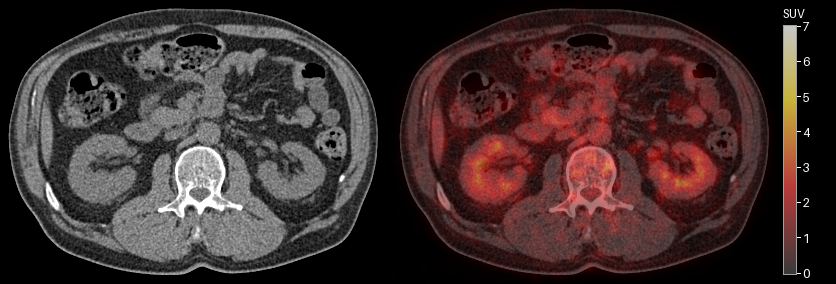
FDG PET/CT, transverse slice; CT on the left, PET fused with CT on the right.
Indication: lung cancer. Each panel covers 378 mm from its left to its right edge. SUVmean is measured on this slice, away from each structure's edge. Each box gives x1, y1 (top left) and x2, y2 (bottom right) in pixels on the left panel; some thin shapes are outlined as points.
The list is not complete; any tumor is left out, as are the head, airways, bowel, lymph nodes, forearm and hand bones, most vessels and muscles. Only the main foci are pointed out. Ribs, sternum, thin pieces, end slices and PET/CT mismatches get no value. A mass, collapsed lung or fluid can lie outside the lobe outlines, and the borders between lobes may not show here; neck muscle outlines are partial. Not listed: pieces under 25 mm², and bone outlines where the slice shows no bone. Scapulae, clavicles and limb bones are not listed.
Abdominal level.
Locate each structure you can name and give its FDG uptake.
[{"structure": "left kidney", "location": "x1=257 y1=142 x2=326 y2=198", "uptake": "SUVmean 2.3"}, {"structure": "right kidney", "location": "x1=68 y1=135 x2=135 y2=201", "uptake": "SUVmean 2.2"}, {"structure": "liver", "location": "x1=40 y1=104 x2=52 y2=164"}, {"structure": "pancreas", "location": "x1=153 y1=107 x2=186 y2=126", "uptake": "SUVmean 2.0"}, {"structure": "aorta", "location": "x1=196 y1=121 x2=219 y2=143", "uptake": "SUVmean 1.9"}, {"structure": "inferior vena cava", "location": "x1=165 y1=127 x2=184 y2=140"}, {"structure": "left deep back muscles", "location": "x1=205 y1=208 x2=281 y2=255", "uptake": "SUVmean 0.8"}, {"structure": "right deep back muscles", "location": "x1=116 y1=213 x2=193 y2=258", "uptake": "SUVmean 0.8"}, {"structure": "left psoas", "location": "x1=227 y1=153 x2=249 y2=197", "uptake": "SUVmean 0.7"}, {"structure": "right psoas", "location": "x1=151 y1=156 x2=172 y2=200", "uptake": "SUVmean 0.7"}, {"structure": "vertebra", "location": "x1=159 y1=147 x2=241 y2=217", "uptake": "SUVmean 2.0"}, {"structure": "right rib", "location": "x1=46 y1=182 x2=58 y2=207"}]